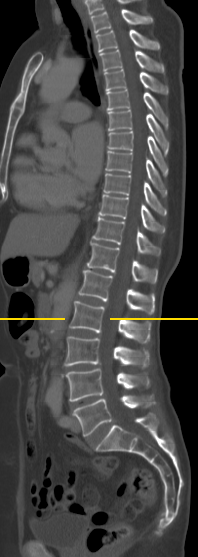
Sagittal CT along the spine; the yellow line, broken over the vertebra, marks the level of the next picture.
The slice is at L2.
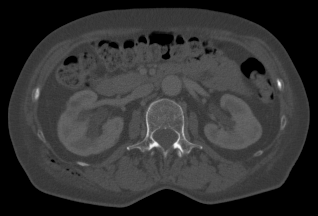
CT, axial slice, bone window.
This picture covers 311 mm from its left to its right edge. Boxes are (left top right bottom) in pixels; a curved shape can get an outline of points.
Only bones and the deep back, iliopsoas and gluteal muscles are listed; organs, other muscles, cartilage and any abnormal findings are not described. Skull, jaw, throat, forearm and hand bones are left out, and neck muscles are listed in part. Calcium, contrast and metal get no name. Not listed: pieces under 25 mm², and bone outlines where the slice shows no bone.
The L2 vertebra is at outline 158,99 170,99 182,108 183,135 192,144 202,147 195,146 190,152 183,153 172,146 178,134 170,127 160,127 151,136 159,146 143,152 137,147 128,149 129,145 146,136 146,111. The left 10th rib is at (277 79 284 89). The left 11th rib is at (281 116 285 129). The left 12th rib is at (254 151 262 155). Right 10th rib: (32 88 39 100). Right 11th rib: (38 130 45 141). Left deep back muscles at (172 153 240 189). The right deep back muscles are at (91 154 159 189). Left psoas: (189 113 197 133). The right psoas is at (129 110 139 135).